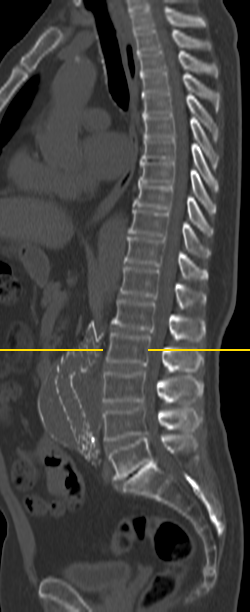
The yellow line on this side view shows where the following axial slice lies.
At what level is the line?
The line runs through the body of L2.
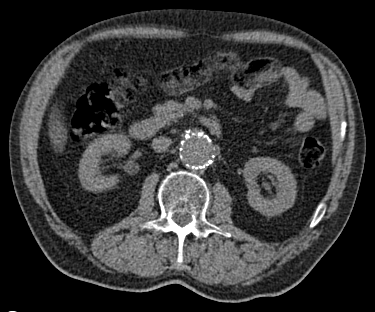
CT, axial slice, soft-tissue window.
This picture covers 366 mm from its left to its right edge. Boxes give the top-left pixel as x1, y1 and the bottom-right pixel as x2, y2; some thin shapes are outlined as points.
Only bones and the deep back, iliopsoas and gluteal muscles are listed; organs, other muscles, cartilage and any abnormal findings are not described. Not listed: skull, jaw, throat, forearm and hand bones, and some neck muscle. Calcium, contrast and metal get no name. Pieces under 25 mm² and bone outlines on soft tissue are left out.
The L2 vertebra is at outline 174,172 187,172 203,180 207,189 204,219 230,235 185,234 180,262 177,262 179,238 176,232 144,226 161,217 157,192 162,181. Left rib 10 at x1=343 y1=122 x2=345 y2=135. The left rib 11 is at x1=310 y1=202 x2=325 y2=226. Left paraspinal muscles at x1=187 y1=236 x2=268 y2=281. Right paraspinal muscles at x1=96 y1=232 x2=174 y2=274. The left psoas muscle is at x1=213 y1=184 x2=229 y2=221. Right psoas muscle: x1=139 y1=178 x2=154 y2=214.